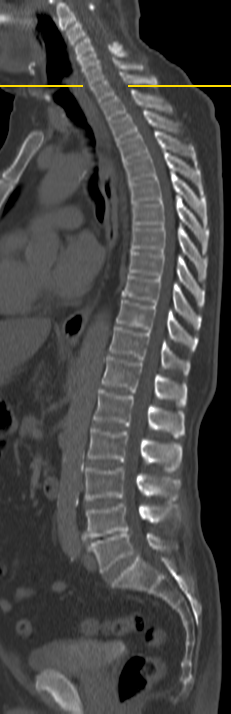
The yellow line on this side view shows where the following axial slice lies.
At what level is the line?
The line runs through the body of C7.
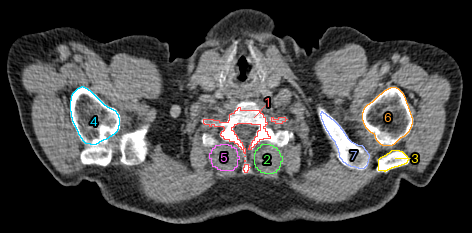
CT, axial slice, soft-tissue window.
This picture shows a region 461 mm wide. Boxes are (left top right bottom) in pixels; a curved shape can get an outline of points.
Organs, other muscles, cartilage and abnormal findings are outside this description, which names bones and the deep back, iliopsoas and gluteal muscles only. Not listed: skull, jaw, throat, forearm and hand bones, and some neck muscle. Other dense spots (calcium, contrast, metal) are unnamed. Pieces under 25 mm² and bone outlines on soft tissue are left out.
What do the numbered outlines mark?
1: C7
2: left paraspinal muscles
3: left scapula
4: right humerus
5: right paraspinal muscles
6: left humerus
7: left clavicle
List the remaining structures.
Part of C6: (238 102 254 106)
Part of T1: (266 130 287 146) and (203 134 214 144)
Right clavicle: (119 129 145 163)
Right scapula: (81 138 112 164)